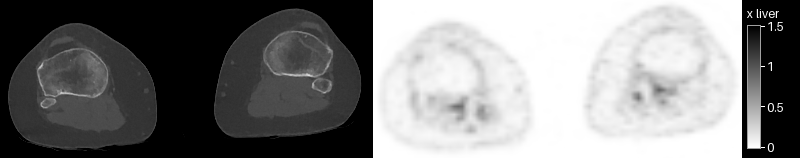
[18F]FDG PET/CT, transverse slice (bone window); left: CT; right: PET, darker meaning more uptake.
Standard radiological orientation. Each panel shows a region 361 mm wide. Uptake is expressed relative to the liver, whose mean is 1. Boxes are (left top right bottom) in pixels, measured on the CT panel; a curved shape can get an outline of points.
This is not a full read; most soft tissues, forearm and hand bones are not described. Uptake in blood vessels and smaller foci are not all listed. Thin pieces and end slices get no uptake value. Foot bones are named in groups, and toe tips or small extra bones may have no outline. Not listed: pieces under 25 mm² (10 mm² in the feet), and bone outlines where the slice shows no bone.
At or near the knees.
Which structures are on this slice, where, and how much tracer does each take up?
Outlined structures:
- Left fibula: (312 76 331 92); mean uptake 0.1 times the liver's
- Right fibula: (41 94 56 107)
- Left tibia: (265 30 331 76); mean uptake 0.1 times the liver's
- Right tibia: (37 48 107 96); mean uptake 0.1 times the liver's